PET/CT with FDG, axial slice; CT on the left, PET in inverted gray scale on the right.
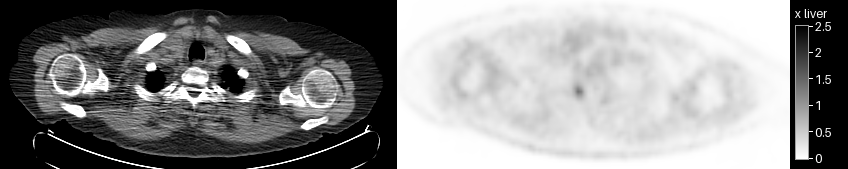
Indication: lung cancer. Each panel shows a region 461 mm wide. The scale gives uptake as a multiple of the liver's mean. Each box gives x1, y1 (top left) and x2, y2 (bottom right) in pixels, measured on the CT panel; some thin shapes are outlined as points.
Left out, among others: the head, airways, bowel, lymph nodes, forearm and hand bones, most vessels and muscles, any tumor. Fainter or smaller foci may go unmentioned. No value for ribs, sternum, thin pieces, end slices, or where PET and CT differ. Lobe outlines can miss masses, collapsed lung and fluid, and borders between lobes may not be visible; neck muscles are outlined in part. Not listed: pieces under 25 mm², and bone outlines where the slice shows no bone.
Lower neck and top of the chest.
[{"structure": "left upper lobe", "location": "x1=223 y1=69 x2=242 y2=92"}, {"structure": "right upper lobe", "location": "x1=147 y1=71 x2=163 y2=91"}, {"structure": "left thyroid lobe", "location": "x1=197 y1=30 x2=214 y2=39"}, {"structure": "right thyroid lobe", "location": "x1=182 y1=27 x2=196 y2=38"}, {"structure": "left deep back muscles", "location": "x1=198 y1=102 x2=220 y2=124", "uptake": "mean uptake 0.3 times the liver's"}, {"structure": "right deep back muscles", "location": "x1=164 y1=100 x2=189 y2=122", "uptake": "mean uptake 0.3 times the liver's"}, {"structure": "left clavicle", "location": "x1=229 y1=37 x2=250 y2=54"}, {"structure": "right clavicle", "location": "x1=137 y1=34 x2=163 y2=54"}, {"structure": "left humerus", "location": "x1=302 y1=70 x2=336 y2=109", "uptake": "mean uptake 0.2 times the liver's"}, {"structure": "right humerus", "location": "x1=50 y1=54 x2=86 y2=96", "uptake": "mean uptake 0.4 times the liver's"}, {"structure": "left scapula", "location": "x1=279 y1=86 x2=306 y2=106 and x1=303 y1=116 x2=326 y2=128", "uptake": "mean uptake 0.4 times the liver's"}, {"structure": "right scapula", "location": "x1=81 y1=69 x2=109 y2=93 and x1=61 y1=102 x2=84 y2=115", "uptake": "mean uptake 0.5 times the liver's"}, {"structure": "vertebrae (parts of two levels)", "location": "x1=182 y1=67 x2=208 y2=83 and x1=167 y1=88 x2=192 y2=102 and x1=194 y1=89 x2=218 y2=101 and x1=190 y1=100 x2=198 y2=106"}, {"structure": "right ribs", "location": "x1=146 y1=63 x2=155 y2=71 and x1=136 y1=83 x2=177 y2=101"}, {"structure": "left ribs", "location": "x1=238 y1=69 x2=247 y2=78 and x1=212 y1=85 x2=224 y2=96 and x1=234 y1=91 x2=253 y2=101"}]